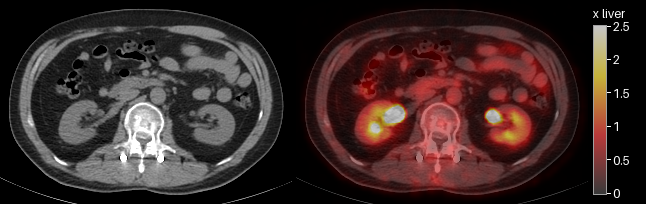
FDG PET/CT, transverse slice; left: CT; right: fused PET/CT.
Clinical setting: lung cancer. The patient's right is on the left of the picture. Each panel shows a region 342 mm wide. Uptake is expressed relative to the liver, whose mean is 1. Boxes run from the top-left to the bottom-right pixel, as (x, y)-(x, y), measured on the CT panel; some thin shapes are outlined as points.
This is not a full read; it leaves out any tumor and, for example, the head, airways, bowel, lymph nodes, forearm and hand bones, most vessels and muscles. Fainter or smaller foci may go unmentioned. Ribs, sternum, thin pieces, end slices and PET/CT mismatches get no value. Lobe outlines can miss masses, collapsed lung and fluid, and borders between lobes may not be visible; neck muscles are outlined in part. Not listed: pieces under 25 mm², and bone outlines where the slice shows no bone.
Abdomen.
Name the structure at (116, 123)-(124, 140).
Right psoas.
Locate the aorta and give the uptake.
At (150, 88)-(166, 103); mean uptake 0.8 times the liver's.
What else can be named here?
Left kidney: (193, 104)-(235, 144); mean uptake 1.3 times the liver's
Left deep back muscles: (146, 154)-(203, 184); mean uptake 0.4 times the liver's
Right deep back muscles: (79, 156)-(135, 181); mean uptake 0.4 times the liver's
Left rib: (218, 158)-(228, 164)
Inferior vena cava: (119, 89)-(139, 100)
Left psoas: (164, 124)-(171, 141)
Vertebrae (parts of two levels): (115, 103)-(174, 153) and (132, 145)-(140, 152) and (145, 147)-(153, 153) and (139, 160)-(143, 171); mean uptake 0.6 times the liver's
Right kidney: (59, 101)-(96, 143); mean uptake 1.2 times the liver's
Right rib: (54, 157)-(65, 164)
Increased uptake in or close to the left kidney lies at (190, 110)-(204, 122); peak above 2.5 times the liver's mean, the top of the scale. Increased uptake in or close to the right kidney lies at (74, 122)-(84, 133) and (87, 105)-(108, 123); highest among them: peak above 2.5 times the liver's mean, the top of the scale.